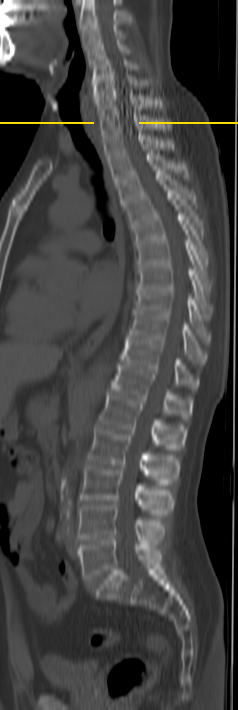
The yellow line on this side view shows where the following axial slice lies.
The line runs through the body of T1.
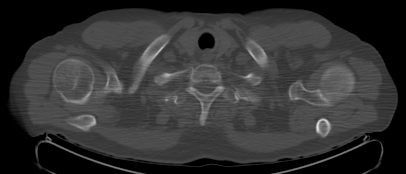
Axial CT, bone window.
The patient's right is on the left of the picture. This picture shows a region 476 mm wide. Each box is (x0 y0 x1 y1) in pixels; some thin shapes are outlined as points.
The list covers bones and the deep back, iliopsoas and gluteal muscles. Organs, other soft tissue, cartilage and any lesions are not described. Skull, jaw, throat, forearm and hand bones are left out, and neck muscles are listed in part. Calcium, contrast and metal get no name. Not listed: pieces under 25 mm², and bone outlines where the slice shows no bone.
T1 vertebra at (190 64 220 83) and outline 219,86 223,89 209,105 204,124 200,124 201,103 186,88 192,87 203,94 209,94. Part of T2: (223 89 237 102) and (174 92 184 104). The left 1st rib is at (241 74 260 85). The left 2nd rib is at (237 91 254 100). Right 1st rib at (154 68 191 84). The right 2nd rib is at (165 95 175 101). Left clavicle at (247 40 268 68). Right clavicle at outline 164,34 168,36 167,41 148,65 135,90 131,93 124,92 133,83 139,60 145,50. The left humerus is at (319 65 355 103). Right humerus: (53 59 94 105). Left scapula at (289 81 334 106) and (316 118 332 136). The right scapula is at (90 69 123 101) and (68 113 95 129). Left deep back muscles at (211 100 235 125). Right deep back muscles: (175 97 199 121).